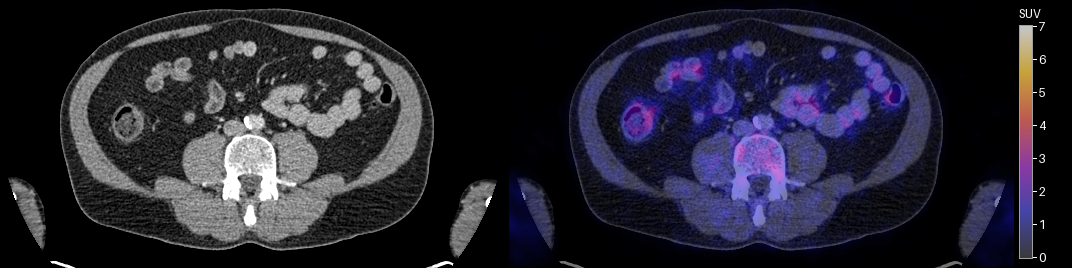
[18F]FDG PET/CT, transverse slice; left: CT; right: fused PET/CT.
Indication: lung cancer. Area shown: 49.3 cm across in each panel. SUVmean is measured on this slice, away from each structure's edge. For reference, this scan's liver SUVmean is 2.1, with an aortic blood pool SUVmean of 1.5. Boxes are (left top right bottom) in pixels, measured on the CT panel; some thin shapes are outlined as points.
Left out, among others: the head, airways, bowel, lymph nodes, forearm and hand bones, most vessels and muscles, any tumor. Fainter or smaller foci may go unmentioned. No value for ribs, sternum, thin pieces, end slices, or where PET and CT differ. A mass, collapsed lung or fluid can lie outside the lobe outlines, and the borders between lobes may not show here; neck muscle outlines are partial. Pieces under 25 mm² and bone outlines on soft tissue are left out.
The slice passes through the abdomen.
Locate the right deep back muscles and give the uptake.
At (177 193 242 238); SUVmean 0.8.
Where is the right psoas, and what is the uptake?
At (185 133 224 180); SUVmean 1.1.
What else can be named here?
Left common iliac artery: (255 118 264 127)
Left psoas: (275 131 314 180); SUVmean 0.7
Left deep back muscles: (258 190 322 237); SUVmean 0.7
Vertebrae (parts of two levels): (221 134 294 198) and (229 190 237 198) and (260 191 270 200) and (245 205 254 224); SUVmean 2.0
Inferior vena cava: (223 119 245 135); SUVmean 1.4, below the liver
Right common iliac artery: (246 118 253 123)